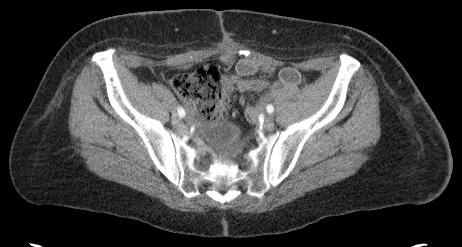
Transverse CT slice, soft-tissue window.
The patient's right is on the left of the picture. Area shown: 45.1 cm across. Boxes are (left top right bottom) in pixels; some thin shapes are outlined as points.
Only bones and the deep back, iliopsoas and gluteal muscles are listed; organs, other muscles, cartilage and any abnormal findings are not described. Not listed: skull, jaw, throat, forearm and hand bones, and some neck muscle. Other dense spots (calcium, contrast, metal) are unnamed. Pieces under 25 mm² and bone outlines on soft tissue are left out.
Pelvis.
Left ilium at outline 344,54 360,64 347,82 340,110 304,140 289,173 280,182 271,184 270,159 277,139 288,126 312,116 327,101 341,73 341,56. Right ilium: outline 108,49 112,49 113,68 130,104 144,116 160,123 169,134 178,171 175,182 161,172 139,132 110,101 104,71 93,59 94,54. The sacrum is at (173 137 275 202). Left deep back muscles: (237 197 250 207). Right deep back muscles at (197 197 213 204). Left gluteus maximus: outline 351,152 361,152 364,156 363,164 355,172 310,188 281,204 268,204 268,197 297,174. The right gluteus maximus is at outline 80,145 112,152 167,180 178,189 186,205 173,207 139,188 94,172 82,159. The left gluteus medius is at outline 365,85 372,86 377,97 375,136 366,144 341,148 309,164 299,164 305,149 314,140 353,115. Right gluteus medius at outline 80,83 87,86 93,104 114,126 144,146 149,157 147,161 139,161 113,145 82,141 74,135 70,127 71,97. Left gluteus minimus at outline 354,76 360,77 361,84 353,107 346,118 319,131 321,126 341,110. Right gluteus minimus: outline 93,69 99,72 107,98 133,133 117,124 97,101 90,85 90,72. The left iliopsoas is at (271 65 338 124). Right iliopsoas at (119 68 173 119).